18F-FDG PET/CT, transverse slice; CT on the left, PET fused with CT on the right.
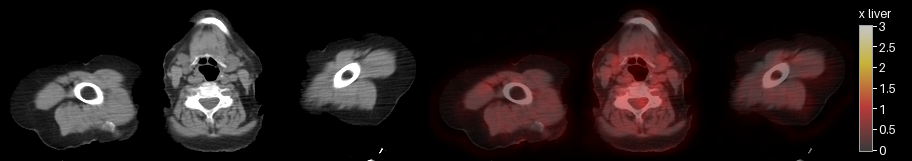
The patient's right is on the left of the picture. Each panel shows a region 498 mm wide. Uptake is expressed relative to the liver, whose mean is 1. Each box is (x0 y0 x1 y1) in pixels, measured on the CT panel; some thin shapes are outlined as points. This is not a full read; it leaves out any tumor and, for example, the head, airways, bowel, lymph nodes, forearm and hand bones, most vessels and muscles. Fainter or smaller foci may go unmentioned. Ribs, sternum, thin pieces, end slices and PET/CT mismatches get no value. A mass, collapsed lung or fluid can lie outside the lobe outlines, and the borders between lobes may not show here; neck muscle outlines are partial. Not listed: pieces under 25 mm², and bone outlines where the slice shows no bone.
Level of the middle cervical spine.
Left humerus, (335 63 360 87), mean uptake 0.4 times the liver's. Right humerus (74 82 102 104): mean uptake 0.3 times the liver's. Cervical vertebrae (parts of two levels): (204 82 215 86) and (185 87 231 122).